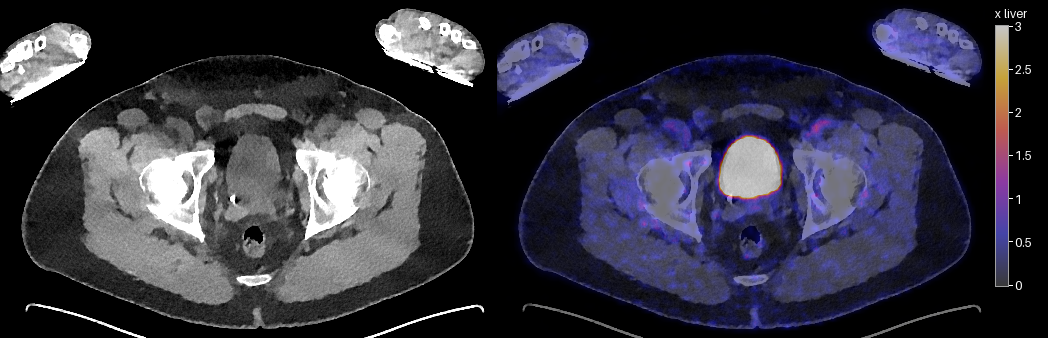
18F-FDG PET/CT, axial view; left: CT; right: fused PET/CT.
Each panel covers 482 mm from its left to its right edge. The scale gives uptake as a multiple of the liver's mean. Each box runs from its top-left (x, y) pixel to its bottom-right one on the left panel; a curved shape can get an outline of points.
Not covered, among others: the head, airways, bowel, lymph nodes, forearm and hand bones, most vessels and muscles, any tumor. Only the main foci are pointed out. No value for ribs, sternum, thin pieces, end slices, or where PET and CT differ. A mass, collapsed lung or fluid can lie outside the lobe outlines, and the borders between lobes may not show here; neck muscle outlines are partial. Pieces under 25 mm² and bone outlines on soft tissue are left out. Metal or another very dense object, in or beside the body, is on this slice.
Pelvic level.
The urinary bladder is at (227, 133) to (280, 195), peak above 3 times the liver's mean, the top of the scale. The left femoral artery is at (326, 114) to (337, 127). Right femoral artery: (166, 119) to (176, 128). The left femoral vein is at (314, 122) to (327, 138). The right femoral vein is at (177, 123) to (193, 141). Left gluteus maximus, (278, 208) to (416, 299), mean uptake 0.2 times the liver's. Right gluteus maximus, (87, 209) to (230, 302), mean uptake 0.2 times the liver's. The left gluteus medius is at (374, 157) to (414, 225), mean uptake 0.3 times the liver's. Right gluteus medius (86, 165) to (128, 227): mean uptake 0.3 times the liver's. Left gluteus minimus, (365, 151) to (390, 215), mean uptake 0.4 times the liver's. Right gluteus minimus: outline (120, 183) (128, 198) (140, 209) (142, 213) (140, 215) (129, 212) (118, 201) (117, 188). Left iliopsoas (326, 123) to (367, 153): mean uptake 0.3 times the liver's. Right iliopsoas, (137, 129) to (173, 150), mean uptake 0.3 times the liver's. Left hip bone around the acetabulum (295, 147) to (357, 238): mean uptake 0.3 times the liver's. Right hip bone around the acetabulum, (152, 148) to (214, 241), mean uptake 0.4 times the liver's. Coccyx or lowest sacrum: (239, 274) to (269, 284). Left femur (322, 156) to (370, 207): mean uptake 0.1 times the liver's. The right femur is at (140, 156) to (186, 207), mean uptake 0.1 times the liver's.